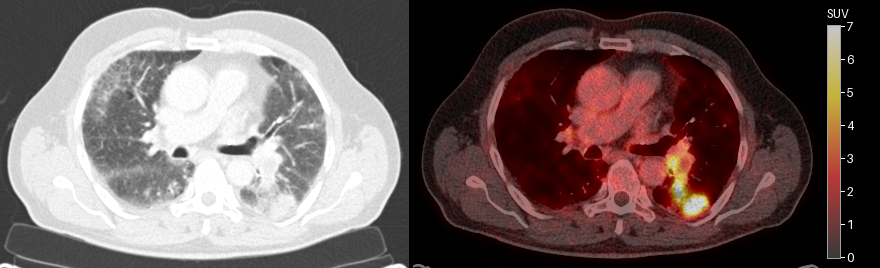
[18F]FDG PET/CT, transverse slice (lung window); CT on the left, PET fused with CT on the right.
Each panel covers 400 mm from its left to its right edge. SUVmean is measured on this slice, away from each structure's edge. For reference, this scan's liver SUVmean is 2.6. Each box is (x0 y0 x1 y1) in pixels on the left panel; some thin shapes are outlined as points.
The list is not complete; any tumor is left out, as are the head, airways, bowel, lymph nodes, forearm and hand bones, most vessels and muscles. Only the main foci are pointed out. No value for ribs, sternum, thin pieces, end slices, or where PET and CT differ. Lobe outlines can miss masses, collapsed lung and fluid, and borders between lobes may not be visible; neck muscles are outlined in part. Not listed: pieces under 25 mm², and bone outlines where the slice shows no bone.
The slice passes through the chest.
| Structure | Location | Uptake |
|---|---|---|
| left lower lobe | (279 166 308 200) and (241 189 255 199) and (277 180 285 190) | - |
| right lower lobe | (105 160 194 208) | SUVmean 1.1, below the liver |
| left upper lobe | (258 57 326 182) | SUVmean 0.9, well below the liver |
| right upper lobe | (82 50 200 179) | SUVmean 0.9, well below the liver |
| aorta | (165 66 207 109) and (227 158 252 185) | SUVmean 2.0, below the liver |
| pulmonary artery | (164 70 243 142) | SUVmean 1.9, below the liver |
| left deep back muscles | (211 215 243 237) | SUVmean 0.7 |
| right deep back muscles | (165 212 201 234) | SUVmean 0.9 |
| left scapula | outline 355,172 361,176 361,180 356,185 348,188 330,209 302,223 306,215 334,204 340,197 349,178 | - |
| right scapula | outline 58,176 64,177 71,183 75,197 79,202 93,211 104,214 113,226 99,214 92,213 82,207 75,200 69,188 54,184 53,181 | - |
| sternum | (186 38 218 50) | - |
| vertebrae (parts of two levels) | outline 205,161 215,161 220,167 226,181 223,200 240,212 240,220 231,219 223,211 204,213 190,210 180,216 171,211 195,197 196,170 and (202 218 209 233) | SUVmean 1.4 |
| right ribs | (74 81 90 128) and (78 149 90 177) and (181 183 193 200) and outline 96,187 101,187 125,214 138,217 128,219 111,210 99,196 | - |
| left ribs | (263 48 275 54) and (305 72 329 113) and (324 141 334 169) and outline 318,184 320,184 320,188 314,200 297,219 284,225 276,225 291,220 298,213 299,206 and (226 187 239 208) | - |
Increased uptake in the chest, left of the midline, next to the left lower lobe covers (253 155 296 216) (peak above SUV 7, the top of the scale).